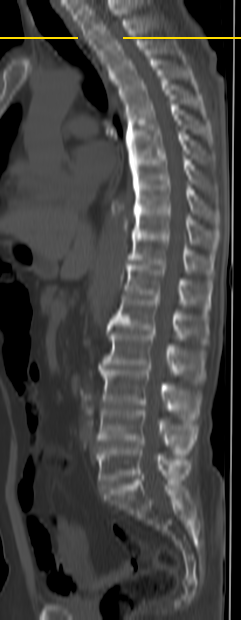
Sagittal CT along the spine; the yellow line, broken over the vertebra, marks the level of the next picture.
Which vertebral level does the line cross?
Level: T2.
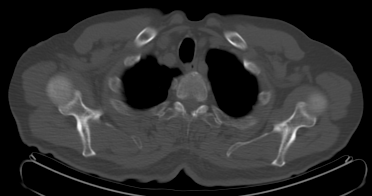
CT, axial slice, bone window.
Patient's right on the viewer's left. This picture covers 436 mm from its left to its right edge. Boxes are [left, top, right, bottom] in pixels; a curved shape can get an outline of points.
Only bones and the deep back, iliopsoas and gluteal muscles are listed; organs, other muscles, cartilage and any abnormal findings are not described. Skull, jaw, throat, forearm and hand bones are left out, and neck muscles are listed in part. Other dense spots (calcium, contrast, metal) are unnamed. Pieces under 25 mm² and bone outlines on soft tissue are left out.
Labeled structures:
Part of T1: [187, 72, 199, 76]
T2: [176, 78, 206, 101]
Part of T3: [193, 105, 219, 127] and [159, 102, 184, 120]
Left rib 1: [244, 59, 259, 74]
Left rib 2: [258, 92, 269, 104]
Left rib 3: outline 212,106 219,108 230,121 251,118 252,122 242,129 229,124 224,125 214,117
Right rib 1: [124, 55, 139, 65]
Right rib 2: [109, 78, 120, 92]
Right rib 3: [149, 103, 168, 114] and [113, 100, 128, 113]
Left clavicle: [226, 32, 247, 50]
Right clavicle: [134, 28, 156, 47]
Left humerus: [302, 92, 326, 117]
Right humerus: [46, 75, 78, 106]
Left scapula: [272, 102, 316, 165] and [228, 147, 232, 154]
Right scapula: outline 79,92 86,106 103,110 98,120 90,126 94,154 88,156 82,153 76,119 72,115 64,115 58,108 71,101
Left paraspinal muscles: [192, 120, 216, 146]
Right paraspinal muscles: [156, 117, 183, 144]